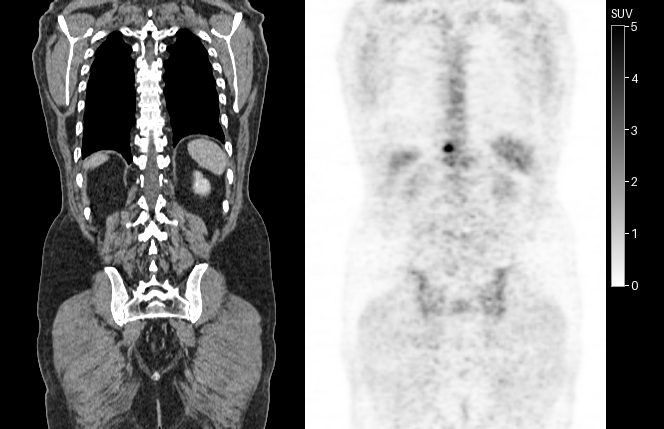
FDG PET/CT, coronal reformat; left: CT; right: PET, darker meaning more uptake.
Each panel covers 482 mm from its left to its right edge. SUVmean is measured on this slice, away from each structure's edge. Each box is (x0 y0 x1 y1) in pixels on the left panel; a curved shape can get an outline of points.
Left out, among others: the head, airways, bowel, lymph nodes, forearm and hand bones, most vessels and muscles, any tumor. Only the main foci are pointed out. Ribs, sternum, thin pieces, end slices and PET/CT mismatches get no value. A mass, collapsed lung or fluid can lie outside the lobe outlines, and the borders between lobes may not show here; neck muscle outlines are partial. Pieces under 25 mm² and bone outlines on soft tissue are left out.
The plane lies in the back part of the trunk.
Anatomy and uptake:
- Left kidney: (192 170 210 194)
- Liver: (84 152 108 168)
- Left lower lobe: (164 51 222 145); SUVmean 0.4
- Right lower lobe: (82 60 134 162); SUVmean 0.4
- Left upper lobe: (167 30 207 61); SUVmean 0.3
- Right upper lobe: (91 32 130 68); SUVmean 0.4
- Spleen: (187 139 226 173); SUVmean 2.0
- Left deep back muscles: (159 227 189 273) and (153 6 170 27); SUVmean 0.9
- Right deep back muscles: (120 234 146 284) and (128 7 146 27); SUVmean 1.0
- Left gluteus maximus: (185 296 259 428); SUVmean 0.6
- Right gluteus maximus: (53 290 134 428); SUVmean 0.6
- Left gluteus medius: (201 268 226 314); SUVmean 0.6
- Right gluteus medius: (92 272 111 312); SUVmean 0.7
- Left ilium: (186 264 207 321); SUVmean 1.9
- Right ilium: (104 266 127 325); SUVmean 1.7
- Sacrum and coccyx: (123 288 188 323) and (152 373 158 379); SUVmean 1.5
- Left scapula: outline 236,13 240,13 240,21 229,37 229,46 235,69 237,111 233,108 235,98 234,71 228,45 222,36 220,38 211,31 215,30 220,36 221,34 227,36 231,31
- Right scapula: outline 58,17 62,17 69,35 73,37 81,37 88,28 92,28 90,35 78,38 72,45 67,77 67,102 65,98 65,82 70,43 59,25; SUVmean 0.9
- Vertebrae (parts of 17 levels): (148 11 151 16) and (142 21 155 29) and (133 30 145 38) and (152 30 166 38) and (154 43 157 53) and (140 45 143 57) and (139 62 157 76) and (139 77 158 91) and (139 92 159 106) and (140 109 161 121) and (140 124 162 138) and (140 139 147 151) and (154 139 162 151) and (139 155 145 168) and (156 155 163 168) and (140 174 142 186) and (159 174 162 184) and (156 195 165 211) and (138 197 146 207) and (132 212 143 226) and (144 214 145 220) and (158 214 159 218) and (160 214 176 224) and (142 221 161 241) and (126 223 130 226) and (162 232 167 239) and (138 234 141 241) and (148 240 155 254) and (149 260 157 269) and (140 275 158 289) and (162 281 167 287); SUVmean 1.7 away from the focus
- Right ribs: (121 28 131 35) and (91 32 103 42) and (132 43 139 51) and (84 49 92 59) and (137 56 140 66) and (81 66 87 74) and (79 82 84 91) and (78 101 83 111) and (137 120 139 126) and (76 124 81 136) and (134 137 139 145) and (74 148 80 162) and (133 157 137 162) and (76 174 81 186) and (84 208 88 218)
- Left ribs: (167 28 177 35) and (199 32 210 42) and (159 43 164 51) and (208 49 216 57) and (158 58 161 66) and (213 64 219 72) and (159 73 160 78) and (217 79 224 87) and (219 94 224 104) and (222 114 226 128) and (163 137 166 145) and (225 142 230 154) and (165 157 168 166) and (227 169 232 183) and (223 200 227 211)
Focal uptake in the spine, at (139 144 147 151): peak above SUV 5, the top of the scale.